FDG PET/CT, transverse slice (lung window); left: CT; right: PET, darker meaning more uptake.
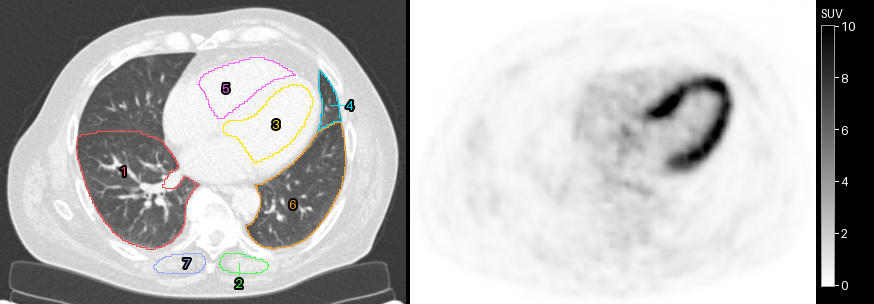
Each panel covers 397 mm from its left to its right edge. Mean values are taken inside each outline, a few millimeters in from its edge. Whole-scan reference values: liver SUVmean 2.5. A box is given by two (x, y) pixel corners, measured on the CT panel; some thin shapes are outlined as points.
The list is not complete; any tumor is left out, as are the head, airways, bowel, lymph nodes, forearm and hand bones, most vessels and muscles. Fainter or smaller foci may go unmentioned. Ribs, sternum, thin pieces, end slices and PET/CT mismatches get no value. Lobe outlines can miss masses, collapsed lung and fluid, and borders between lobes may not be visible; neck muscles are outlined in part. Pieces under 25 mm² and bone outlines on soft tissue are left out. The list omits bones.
Chest.
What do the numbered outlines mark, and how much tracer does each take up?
1: lower lobe of the right lung, mean SUV 0.7, well below the liver
2: left paraspinal muscles, mean SUV 0.8
3: left ventricle, mean SUV 2.9, above the liver
4: upper lobe of the left lung
5: right ventricle, mean SUV 1.9, below the liver
6: lower lobe of the left lung, mean SUV 0.5, well below the liver
7: right paraspinal muscles, mean SUV 0.7
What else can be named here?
Middle lobe of the right lung: (77, 53)-(195, 139); mean SUV 0.4, well below the liver
Heart muscle: outline (290, 76) (302, 77) (315, 87) (319, 97) (315, 126) (305, 143) (284, 163) (270, 169) (256, 169) (254, 164) (279, 153) (305, 126) (313, 106) (310, 90) (302, 84) (288, 84) (269, 96) (253, 115) (227, 121) (225, 117) (266, 85); mean SUV 9.2, well above the liver
Left atrium: (182, 136)-(253, 179); mean SUV 2.0, below the liver
Right atrium: (163, 82)-(216, 144); mean SUV 2.0, below the liver
Aorta: (233, 187)-(259, 213); mean SUV 1.5, below the liver